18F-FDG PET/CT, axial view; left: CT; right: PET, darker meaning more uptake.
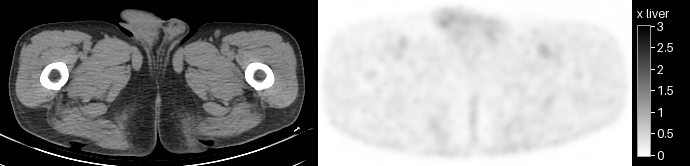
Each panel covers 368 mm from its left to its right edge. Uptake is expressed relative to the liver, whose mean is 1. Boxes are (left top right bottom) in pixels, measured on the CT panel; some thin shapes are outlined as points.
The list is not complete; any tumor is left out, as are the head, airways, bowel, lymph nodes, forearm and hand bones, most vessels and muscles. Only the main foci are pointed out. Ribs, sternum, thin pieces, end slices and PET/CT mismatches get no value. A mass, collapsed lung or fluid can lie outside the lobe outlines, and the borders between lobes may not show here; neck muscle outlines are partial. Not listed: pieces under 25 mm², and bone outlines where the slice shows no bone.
Level of the upper thighs, below the pelvic bones.
| Structure | Location | Uptake |
|---|---|---|
| left gluteus maximus | (202 104 258 135) | mean uptake 0.3 times the liver's |
| right gluteus maximus | (52 109 116 142) | mean uptake 0.2 times the liver's |
| left femur | (245 62 274 90) | mean uptake 0.3 times the liver's |
| right femur | (40 62 68 90) | mean uptake 0.2 times the liver's |